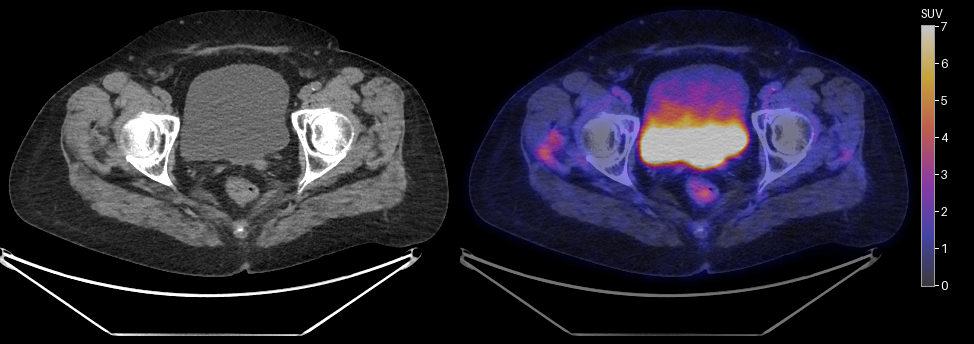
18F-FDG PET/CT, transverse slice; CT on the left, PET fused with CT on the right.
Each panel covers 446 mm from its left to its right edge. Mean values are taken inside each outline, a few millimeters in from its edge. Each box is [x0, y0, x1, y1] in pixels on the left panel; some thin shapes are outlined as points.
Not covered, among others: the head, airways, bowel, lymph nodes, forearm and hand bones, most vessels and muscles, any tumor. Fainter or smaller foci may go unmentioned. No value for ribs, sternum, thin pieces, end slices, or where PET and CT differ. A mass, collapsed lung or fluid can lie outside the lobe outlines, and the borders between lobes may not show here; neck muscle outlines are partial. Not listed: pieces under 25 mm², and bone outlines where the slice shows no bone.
The slice passes through the pelvis.
Structures:
Urinary bladder: [181, 65, 288, 160]; peak over SUV 7, where the scale ends
Left external iliac or femoral artery: [311, 81, 321, 90]
Right external iliac or femoral artery: [152, 87, 161, 95]
Left external iliac or femoral vein: [299, 86, 311, 100]
Right external iliac or femoral vein: [160, 92, 171, 105]
Left gluteus maximus: outline 392,165 400,167 404,178 401,195 394,202 331,218 287,241 267,244 263,240 263,233 271,222 304,200 375,177; SUVmean about 0.7
Right gluteus maximus: outline 80,171 119,190 169,204 209,226 216,235 216,242 209,246 190,244 158,229 100,212 74,185 74,175; SUVmean about 0.7
Left gluteus medius: [373, 121, 392, 167]
Right gluteus medius: [63, 109, 101, 170]; SUVmean about 1.8
Left gluteus minimus: [355, 102, 374, 159]; SUVmean about 1.1
Right gluteus minimus: [97, 114, 125, 167]; SUVmean about 1.6
Left iliopsoas: [308, 77, 350, 108]; SUVmean about 1.2
Right iliopsoas: [120, 83, 162, 112]; SUVmean about 1.2
Left hip bone around the acetabulum: [291, 110, 345, 189]; SUVmean about 1.1
Right ilium and acetabulum: [128, 113, 179, 186]; SUVmean about 1.1
Coccyx or lowest sacrum: [236, 225, 243, 235]
Left femur: [311, 111, 353, 154]; SUVmean about 0.5
Right femur: [121, 118, 159, 156]; SUVmean about 0.5
On PET there is increased uptake at [179, 112, 287, 169], in or next to the urinary bladder (peak over SUV 7, where the scale ends).